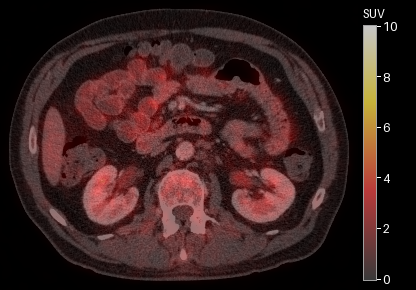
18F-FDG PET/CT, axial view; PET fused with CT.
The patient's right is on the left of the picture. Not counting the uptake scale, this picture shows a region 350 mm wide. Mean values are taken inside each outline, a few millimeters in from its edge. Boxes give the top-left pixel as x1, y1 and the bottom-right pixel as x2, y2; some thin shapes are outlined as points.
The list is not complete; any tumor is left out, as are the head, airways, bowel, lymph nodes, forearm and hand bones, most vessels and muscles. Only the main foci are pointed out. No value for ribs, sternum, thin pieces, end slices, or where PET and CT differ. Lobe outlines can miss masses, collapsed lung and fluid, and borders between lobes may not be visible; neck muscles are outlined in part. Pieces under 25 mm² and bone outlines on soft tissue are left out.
Abdomen.
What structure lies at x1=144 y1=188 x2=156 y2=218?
Right psoas.
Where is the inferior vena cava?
At x1=152 y1=143 x2=165 y2=153.
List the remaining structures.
Left ribs: x1=314 y1=112 x2=323 y2=130 and x1=312 y1=188 x2=323 y2=207 and x1=268 y1=230 x2=277 y2=233
Aorta: x1=175 y1=142 x2=194 y2=159; SUVmean 1.8
Right deep back muscles: x1=95 y1=230 x2=177 y2=265; SUVmean 0.8
Left kidney: x1=232 y1=168 x2=294 y2=222; SUVmean 2.2
Liver: x1=41 y1=108 x2=65 y2=184; SUVmean 1.8
Left psoas: x1=209 y1=176 x2=222 y2=212
Vertebrae (parts of two levels): x1=158 y1=169 x2=217 y2=236 and x1=171 y1=223 x2=177 y2=233 and x1=191 y1=223 x2=197 y2=232 and x1=181 y1=250 x2=185 y2=258; SUVmean 2.4
Right ribs: x1=29 y1=126 x2=36 y2=152 and x1=50 y1=208 x2=65 y2=224 and x1=97 y1=234 x2=111 y2=238
Right kidney: x1=83 y1=165 x2=139 y2=224; SUVmean 2.4
Left deep back muscles: x1=192 y1=226 x2=263 y2=264; SUVmean 0.8